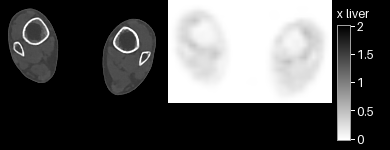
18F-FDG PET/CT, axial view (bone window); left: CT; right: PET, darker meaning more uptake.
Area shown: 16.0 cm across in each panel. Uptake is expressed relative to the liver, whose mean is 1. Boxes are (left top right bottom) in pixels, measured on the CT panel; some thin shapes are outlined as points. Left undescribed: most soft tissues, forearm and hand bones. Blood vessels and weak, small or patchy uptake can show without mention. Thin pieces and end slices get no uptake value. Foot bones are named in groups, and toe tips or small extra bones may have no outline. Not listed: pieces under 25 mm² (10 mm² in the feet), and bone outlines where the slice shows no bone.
Lower legs.
| Structure | Location | Uptake |
|---|---|---|
| left fibula | (139 50 150 66) | - |
| right fibula | (13 41 24 57) | - |
| left tibia | (112 26 139 54) | mean uptake 0.1 times the liver's |
| right tibia | (22 16 49 46) | mean uptake 0.1 times the liver's |